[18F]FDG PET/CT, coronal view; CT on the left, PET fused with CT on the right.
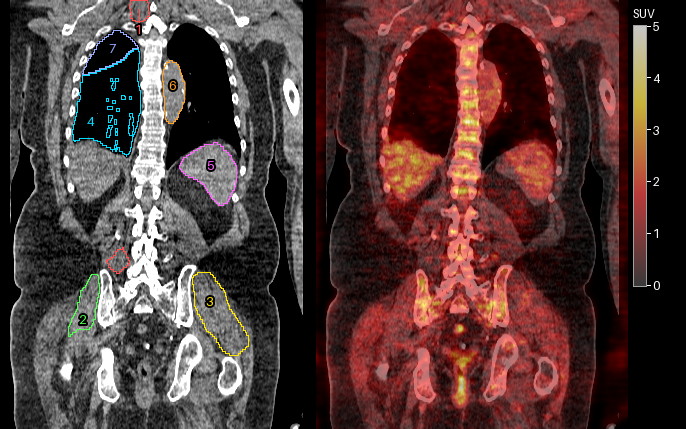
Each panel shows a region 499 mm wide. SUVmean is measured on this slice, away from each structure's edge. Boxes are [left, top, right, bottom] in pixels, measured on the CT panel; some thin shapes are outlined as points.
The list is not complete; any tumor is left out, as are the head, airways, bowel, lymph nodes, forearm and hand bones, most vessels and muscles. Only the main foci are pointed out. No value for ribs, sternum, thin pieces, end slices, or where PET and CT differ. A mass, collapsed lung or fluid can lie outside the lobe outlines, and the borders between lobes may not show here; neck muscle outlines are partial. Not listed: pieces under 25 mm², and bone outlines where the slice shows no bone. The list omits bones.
The plane lies in the back part of the trunk.
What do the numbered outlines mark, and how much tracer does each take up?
1: right paraspinal muscles, mean SUV 1.1
2: right gluteus medius, mean SUV 1.3
3: left gluteus medius, mean SUV 1.3
4: lower lobe of the right lung, mean SUV 0.6, well below the liver
5: spleen, mean SUV 1.7, below the liver
6: aorta, mean SUV 1.9, below the liver
7: upper lobe of the right lung, mean SUV 0.7, well below the liver
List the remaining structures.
Liver: [69, 142, 119, 201]; mean SUV 2.4
Lower lobe of the left lung: [166, 45, 239, 168]; mean SUV 0.4, well below the liver
Upper lobe of the left lung: [168, 24, 226, 74]; mean SUV 0.5, well below the liver
Left paraspinal muscles: [157, 0, 177, 20]; mean SUV 1.2
Right gluteus maximus: outline 70,294 72,294 73,299 62,318 62,325 52,350 53,361 48,375 50,377 50,387 56,393 55,406 64,416 64,428 52,428 51,414 49,413 48,403 39,379 37,358 35,357 35,339 49,307; mean SUV 1.3
Left gluteus minimus: [204, 339, 215, 353]
There is increased uptake outside the named organs at [143, 378, 146, 392] (SUV up to 4.8 here).